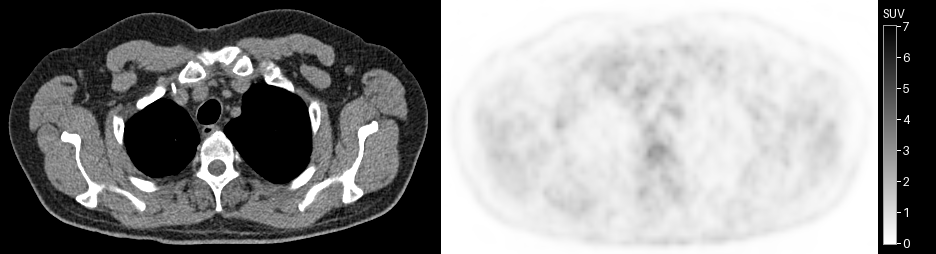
PET/CT with FDG, axial slice; left: CT; right: PET, darker meaning more uptake.
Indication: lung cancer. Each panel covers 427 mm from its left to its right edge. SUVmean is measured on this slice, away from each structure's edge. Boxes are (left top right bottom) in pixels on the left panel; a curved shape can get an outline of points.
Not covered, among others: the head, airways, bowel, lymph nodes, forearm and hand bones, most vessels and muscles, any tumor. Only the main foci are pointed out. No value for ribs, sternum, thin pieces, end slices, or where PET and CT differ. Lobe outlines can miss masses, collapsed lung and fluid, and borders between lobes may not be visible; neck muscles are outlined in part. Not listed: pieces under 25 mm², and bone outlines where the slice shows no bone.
Thoracic level.
Left lower lobe: (270 178 288 182). Left upper lobe (224 86 309 178): SUVmean 0.4. The right upper lobe is at (125 99 198 161), SUVmean 0.4. Left deep back muscles, (222 181 257 208), SUVmean 1.2. Right deep back muscles (176 181 212 211): SUVmean 1.1. The left clavicle is at (233 55 253 75), SUVmean 0.7. Right clavicle, (178 61 205 82), SUVmean 0.9. Left scapula outline 373,121 377,129 364,141 363,155 354,177 361,195 343,201 342,186 334,181 302,209 300,205 311,188 330,177 342,176 353,163 359,150 358,130: SUVmean 0.7. The right scapula is at outline 64,132 79,136 79,160 93,182 123,189 143,204 142,209 122,194 109,190 98,194 95,206 80,202 77,196 88,186 77,164 75,147 61,139, SUVmean 0.7. Sternum: (197 47 240 65). Vertebrae (parts of two levels), (215 132 223 135) and (196 138 238 211), SUVmean 1.9. Right ribs: (136 87 164 108) and (115 118 123 143) and (132 178 155 191). The left ribs are at (265 64 294 91) and (309 103 318 131) and (292 167 312 188).